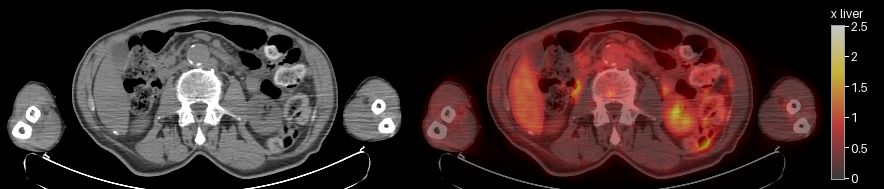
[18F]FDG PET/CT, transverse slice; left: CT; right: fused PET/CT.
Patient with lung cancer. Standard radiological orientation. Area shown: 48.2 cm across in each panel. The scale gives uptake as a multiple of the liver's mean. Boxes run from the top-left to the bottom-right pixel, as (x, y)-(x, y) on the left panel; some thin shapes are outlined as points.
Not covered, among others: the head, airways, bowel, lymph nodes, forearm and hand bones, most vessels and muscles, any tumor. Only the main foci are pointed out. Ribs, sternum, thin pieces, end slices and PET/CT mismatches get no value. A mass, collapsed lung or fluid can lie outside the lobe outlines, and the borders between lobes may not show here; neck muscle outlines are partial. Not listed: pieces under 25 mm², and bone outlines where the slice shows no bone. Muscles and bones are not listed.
Abdomen.
[{"structure": "gallbladder", "location": "(109, 42)-(129, 71)", "uptake": "mean uptake 0.4 times the liver's"}, {"structure": "left kidney", "location": "(250, 95)-(280, 133)", "uptake": "mean uptake 1.3 times the liver's"}, {"structure": "liver", "location": "(94, 53)-(129, 130)", "uptake": "mean uptake on this slice 1.1 times the whole liver's mean"}, {"structure": "stomach", "location": "(237, 27)-(250, 29)"}, {"structure": "aorta", "location": "(186, 43)-(209, 64)", "uptake": "mean uptake 0.8 times the liver's"}]